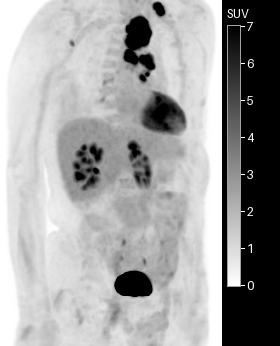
FDG PET maximum intensity projection (MIP), seen from 45° right of the front (right anterior oblique), shoulders to thighs, in inverted gray scale.
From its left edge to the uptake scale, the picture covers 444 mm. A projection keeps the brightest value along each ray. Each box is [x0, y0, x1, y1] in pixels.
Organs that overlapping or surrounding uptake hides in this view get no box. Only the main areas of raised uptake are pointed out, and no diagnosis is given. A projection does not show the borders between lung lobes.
Visible uptake, head to foot:
- Heart: [114, 85, 188, 138]; peak above SUV 7, the top of the scale
- Liver: [56, 117, 168, 210]; projected value about SUV 2.7
- Left kidney: [124, 137, 160, 200]; peak above SUV 7, the top of the scale
- Right kidney: [67, 138, 109, 198]; peak above SUV 7, the top of the scale
- Urinary bladder: [112, 268, 154, 300]; peak above SUV 7, the top of the scale
Increased uptake in the left lung field, in or next to the left upper lobe covers [122, 14, 152, 51] (peak above SUV 7, the top of the scale). Focal uptake in the lower neck or upper chest, left of the midline, at [150, 0, 166, 17]: peak above SUV 7, the top of the scale. An area of increased uptake lies in the chest, near the midline, covering [121, 48, 155, 77]; peak above SUV 7, the top of the scale. Focal uptake over the pulmonary artery, at [137, 72, 148, 83]: peak above SUV 7, the top of the scale.